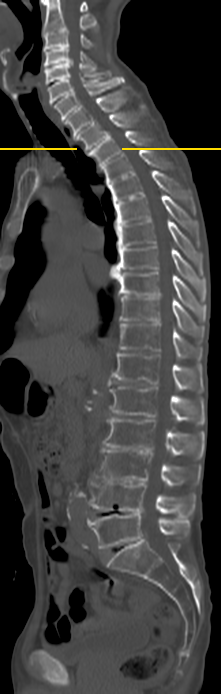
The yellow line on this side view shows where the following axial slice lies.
The line crosses the T3 vertebral body.
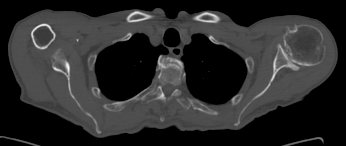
CT, axial slice, bone window.
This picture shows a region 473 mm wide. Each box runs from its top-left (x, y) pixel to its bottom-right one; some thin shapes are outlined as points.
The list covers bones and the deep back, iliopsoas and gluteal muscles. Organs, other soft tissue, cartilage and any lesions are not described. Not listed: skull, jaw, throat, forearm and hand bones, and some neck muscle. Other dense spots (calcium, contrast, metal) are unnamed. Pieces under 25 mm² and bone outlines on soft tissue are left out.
| Structure | Location |
|---|---|
| T3 vertebra | (159, 63) to (181, 85) and (161, 116) to (163, 121) |
| part of T4 | outline (159, 85) (162, 86) (161, 89) (166, 98) (169, 98) (175, 89) (179, 90) (179, 94) (165, 101) (162, 99) (153, 99) (142, 102) (146, 96) (153, 94) and (176, 98) to (189, 108) |
| left 1st rib | (209, 35) to (229, 47) |
| left 2nd rib | (246, 57) to (254, 72) |
| left 3rd rib | (232, 94) to (242, 105) |
| left 4th rib | outline (189, 100) (198, 101) (218, 113) (216, 115) (211, 115) (210, 113) (194, 108) (190, 104) |
| right 1st rib | (112, 32) to (131, 42) |
| right 2nd rib | (88, 54) to (96, 68) |
| right 3rd rib | (91, 87) to (99, 97) |
| right 4th rib | (102, 101) to (125, 110) and (128, 84) to (154, 101) |
| left clavicle | (193, 12) to (220, 22) |
| right clavicle | (126, 11) to (151, 22) |
| left humerus | (283, 24) to (325, 65) |
| right humerus | (31, 23) to (55, 49) |
| left scapula | outline (278, 44) (282, 45) (289, 59) (299, 67) (296, 70) (282, 67) (275, 74) (267, 89) (244, 109) (236, 125) (244, 107) (268, 84) |
| right scapula | outline (58, 49) (70, 67) (72, 94) (81, 107) (95, 119) (100, 132) (96, 131) (93, 119) (81, 111) (71, 96) (66, 76) (54, 70) (51, 57) |
| left deep back muscles | (167, 102) to (187, 116) |
| right deep back muscles | (139, 101) to (162, 116) |